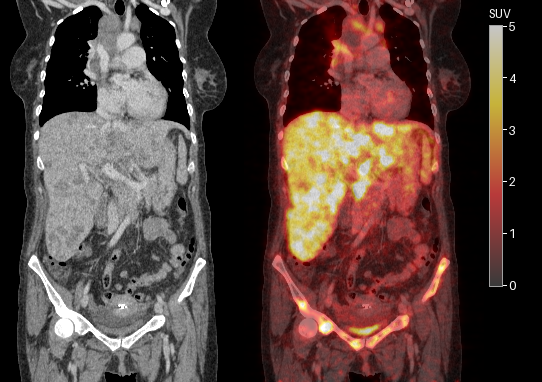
PET/CT with FDG, coronal view; left: CT; right: fused PET/CT.
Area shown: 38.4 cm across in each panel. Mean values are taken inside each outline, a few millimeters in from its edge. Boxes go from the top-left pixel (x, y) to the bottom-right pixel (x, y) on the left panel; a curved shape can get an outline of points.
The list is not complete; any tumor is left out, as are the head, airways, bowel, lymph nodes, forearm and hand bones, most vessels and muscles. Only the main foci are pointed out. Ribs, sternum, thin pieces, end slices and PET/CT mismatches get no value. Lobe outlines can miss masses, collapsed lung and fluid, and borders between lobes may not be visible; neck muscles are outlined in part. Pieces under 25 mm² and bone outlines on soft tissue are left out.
The plane lies in the middle of the trunk.
Anatomy and uptake:
- Urinary bladder: (91, 303) to (143, 333); peak over SUV 5, where the scale ends
- Gallbladder: (97, 200) to (102, 215)
- Liver: outline (68, 112) (95, 114) (110, 121) (161, 120) (168, 121) (173, 126) (168, 129) (157, 149) (157, 160) (152, 166) (143, 166) (149, 159) (146, 155) (141, 154) (141, 149) (137, 146) (134, 148) (135, 160) (134, 156) (129, 154) (120, 157) (116, 162) (104, 162) (96, 166) (97, 175) (95, 178) (101, 185) (102, 190) (93, 214) (92, 226) (79, 242) (76, 250) (67, 259) (63, 260) (57, 259) (49, 253) (46, 245) (45, 227) (49, 199) (53, 203) (55, 193) (51, 192) (49, 195) (44, 184) (43, 172) (45, 164) (40, 155) (38, 140) (42, 126) (49, 119) (58, 114); SUVmean about 3.2
- Left lower lobe: outline (164, 116) (176, 116) (177, 118) (188, 119) (188, 128) (181, 122) (173, 119) (164, 118)
- Right lower lobe: (39, 88) to (95, 124); SUVmean about 0.5
- Right middle lobe: (45, 68) to (95, 102); SUVmean about 0.5
- Left upper lobe: (136, 4) to (188, 118); SUVmean about 0.4
- Right upper lobe: (46, 6) to (100, 70); SUVmean about 0.6
- Pancreas: (143, 176) to (156, 200) and (121, 186) to (135, 205); SUVmean about 1.5
- Spleen: (176, 135) to (187, 183); SUVmean about 2.4
- Stomach: (152, 137) to (174, 210); SUVmean about 2.1
- Myocardium: outline (143, 78) (152, 78) (158, 81) (166, 91) (166, 105) (158, 117) (143, 119) (134, 117) (127, 111) (127, 101) (136, 112) (141, 114) (153, 114) (160, 106) (161, 94) (159, 89) (153, 83) (139, 82); SUVmean about 1.0
- Left atrium: (110, 74) to (137, 98)
- Right atrium: (97, 86) to (121, 112); SUVmean about 1.3
- Left ventricle: (127, 83) to (160, 113); SUVmean about 1.4
- Aorta: (116, 33) to (134, 50) and (124, 212) to (129, 223); SUVmean about 1.2
- Left external iliac artery: (157, 294) to (162, 303)
- Right common iliac artery: outline (121, 223) (126, 223) (123, 231) (114, 243) (108, 246) (108, 242)
- Right iliac artery: (83, 283) to (89, 293)
- Left external iliac or femoral vein: (154, 301) to (161, 313)
- Right external iliac vein: (80, 294) to (88, 306)
- Inferior vena cava: (107, 200) to (118, 230) and (96, 104) to (112, 119)
- Portal and splenic vein: outline (105, 163) (109, 163) (124, 178) (136, 182) (145, 180) (145, 185) (136, 190) (121, 180) (108, 177) (105, 173) (98, 173) (97, 170) and (82, 169) to (90, 178); SUVmean about 2.1
- Pulmonary artery: (111, 46) to (144, 67); SUVmean about 1.0
- Left gluteus medius: (199, 292) to (202, 302)
- Right gluteus medius: (25, 280) to (36, 326); SUVmean about 0.6
- Left gluteus minimus: (191, 277) to (201, 303); SUVmean about 1.1
- Right gluteus minimus: (34, 273) to (48, 317); SUVmean about 0.7
- Left iliopsoas: (164, 271) to (191, 339); SUVmean about 0.8
- Right iliopsoas: outline (47, 275) (63, 288) (72, 292) (77, 284) (81, 283) (81, 291) (74, 309) (68, 308) (65, 301) (52, 287) and (52, 341) to (65, 357); SUVmean about 0.8
- Left pubic bone: outline (158, 314) (162, 314) (165, 318) (162, 325) (144, 332) (129, 347) (121, 345) (123, 338) (137, 331); SUVmean about 2.4
- Left ilium: outline (198, 258) (204, 259) (205, 262) (195, 275) (191, 292) (181, 300) (178, 300) (194, 272); SUVmean about 3.0
- Right ilium, acetabulum and pubic bone: outline (32, 254) (36, 256) (43, 275) (64, 305) (85, 318) (99, 333) (108, 338) (118, 339) (120, 341) (118, 347) (111, 349) (90, 330) (84, 333) (77, 332) (66, 318) (58, 315) (42, 279) (28, 264); SUVmean about 2.9
- Right femur: (54, 318) to (73, 337); SUVmean about 1.3
- Right ribs: (73, 6) to (81, 13) and (57, 19) to (62, 23) and (49, 36) to (53, 45) and (45, 56) to (48, 60) and (40, 71) to (44, 80) and (39, 90) to (44, 96) and (35, 105) to (40, 115) and (34, 131) to (37, 138) and (37, 157) to (43, 168)
- Left ribs: (149, 8) to (157, 14) and (169, 21) to (174, 25) and (175, 39) to (179, 47) and (180, 58) to (185, 62) and (182, 71) to (185, 80) and (183, 88) to (187, 97) and (188, 103) to (191, 115) and (190, 133) to (195, 142) and (188, 161) to (193, 170)
Increased uptake in or close to the urinary bladder lies at (121, 329) to (125, 331); peak over SUV 5, where the scale ends.
There is increased uptake at (102, 134) to (124, 154), (83, 183) to (97, 211), (58, 188) to (75, 204), (110, 181) to (123, 197), (131, 124) to (148, 133) and (135, 148) to (147, 165) (highest among them: peak over SUV 5, where the scale ends).